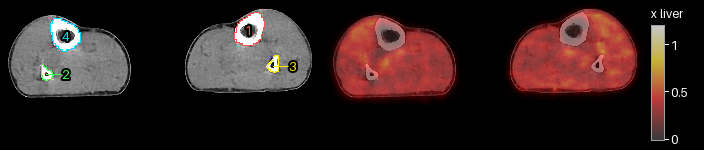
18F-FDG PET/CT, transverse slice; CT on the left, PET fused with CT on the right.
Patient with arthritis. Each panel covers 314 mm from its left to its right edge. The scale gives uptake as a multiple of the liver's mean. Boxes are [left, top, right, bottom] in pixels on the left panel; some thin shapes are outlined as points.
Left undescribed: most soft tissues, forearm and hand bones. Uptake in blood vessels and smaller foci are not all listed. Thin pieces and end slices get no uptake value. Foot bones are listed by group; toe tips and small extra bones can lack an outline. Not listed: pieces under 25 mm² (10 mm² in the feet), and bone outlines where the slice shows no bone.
The slice passes through the lower legs.
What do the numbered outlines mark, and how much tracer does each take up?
1: left tibia, about 0.1 x liver
2: right fibula
3: left fibula
4: right tibia, about 0.1 x liver